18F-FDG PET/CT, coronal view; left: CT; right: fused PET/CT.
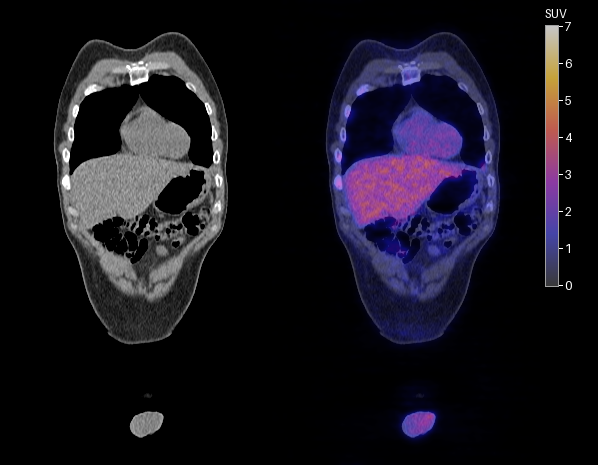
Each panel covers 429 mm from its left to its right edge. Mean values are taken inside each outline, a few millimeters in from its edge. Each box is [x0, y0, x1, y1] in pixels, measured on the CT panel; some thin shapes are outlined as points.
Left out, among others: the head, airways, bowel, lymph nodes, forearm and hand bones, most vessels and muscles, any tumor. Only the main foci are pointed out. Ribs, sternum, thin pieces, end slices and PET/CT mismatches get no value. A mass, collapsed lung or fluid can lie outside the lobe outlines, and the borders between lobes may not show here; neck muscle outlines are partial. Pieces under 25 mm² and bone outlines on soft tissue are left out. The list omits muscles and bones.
The plane lies in the front part of the trunk.
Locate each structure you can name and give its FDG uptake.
The liver is at [71, 154, 191, 228], SUVmean 3.0. Left lower lobe at [189, 142, 211, 164]. The right lower lobe is at [70, 165, 74, 170]. Right middle lobe [70, 109, 128, 164]: SUVmean 0.4. Left upper lobe, [139, 75, 211, 149] and [189, 156, 199, 162], SUVmean 0.3. Right upper lobe [76, 86, 138, 117]: SUVmean 0.4. Stomach [153, 167, 210, 213]: SUVmean 0.8. Myocardium: outline 167,122 182,124 190,135 190,147 183,155 167,155 160,143 160,131. Left ventricle [165, 127, 186, 153]: SUVmean 2.1. The right ventricle is at [121, 105, 166, 156], SUVmean 1.9.